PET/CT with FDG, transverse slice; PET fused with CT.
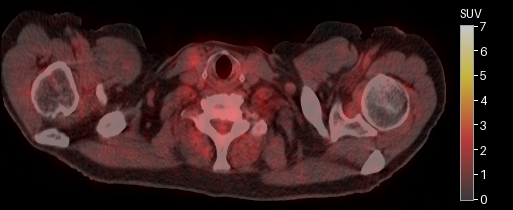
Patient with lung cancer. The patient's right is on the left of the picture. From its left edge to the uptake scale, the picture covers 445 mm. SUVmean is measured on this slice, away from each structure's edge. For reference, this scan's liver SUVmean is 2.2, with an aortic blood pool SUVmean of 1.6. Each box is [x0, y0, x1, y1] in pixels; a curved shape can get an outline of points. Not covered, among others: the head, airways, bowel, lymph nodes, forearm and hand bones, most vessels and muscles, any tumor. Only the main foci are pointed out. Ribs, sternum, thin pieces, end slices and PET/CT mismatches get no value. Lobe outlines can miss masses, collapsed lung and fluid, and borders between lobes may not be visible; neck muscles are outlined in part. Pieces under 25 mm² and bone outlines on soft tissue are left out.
Lower neck.
| Structure | Location | Uptake |
|---|---|---|
| left deep back muscles (part) | [229, 137, 259, 168] | SUVmean 1.5 |
| right deep back muscles (part) | [178, 129, 211, 162] | SUVmean 1.4 |
| left clavicle | [301, 85, 328, 137] | SUVmean 0.5 |
| right clavicle | [96, 111, 125, 137] | SUVmean 0.6 |
| left humerus | [361, 74, 409, 130] | SUVmean 0.5 |
| right humerus | [31, 61, 78, 118] | SUVmean 0.7 |
| left scapula | [329, 104, 378, 141] and [361, 150, 385, 174] | SUVmean 0.8 |
| right scapula | [36, 128, 68, 147] and [97, 85, 106, 104] | SUVmean 0.4 |
| vertebrae (parts of two levels) | outline 217,94 242,100 238,105 240,120 248,123 248,128 235,136 225,149 228,168 214,168 218,157 214,140 201,131 193,119 181,116 183,110 203,114 201,100 and [248, 112, 257, 117] and [252, 120, 265, 134] | SUVmean 1.5 |